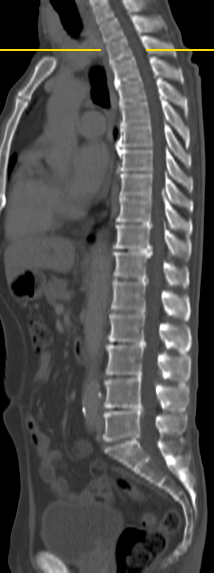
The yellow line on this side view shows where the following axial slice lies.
The line crosses the T3 vertebral body.
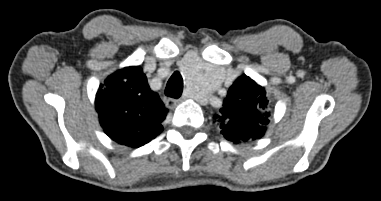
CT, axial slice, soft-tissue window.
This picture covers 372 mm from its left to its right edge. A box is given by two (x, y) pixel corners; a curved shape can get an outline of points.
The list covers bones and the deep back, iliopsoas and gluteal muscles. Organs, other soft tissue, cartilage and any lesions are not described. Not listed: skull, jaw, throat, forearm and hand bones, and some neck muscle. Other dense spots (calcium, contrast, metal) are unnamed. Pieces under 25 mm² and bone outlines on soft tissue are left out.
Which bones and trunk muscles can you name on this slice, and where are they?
[{"structure": "T3", "location": "(173, 99)-(203, 126) and outline (178, 133) (186, 141) (196, 135) (205, 135) (205, 138) (189, 153) (186, 169) (183, 167) (180, 145) (167, 138) (169, 135) (174, 136)"}, {"structure": "part of T4", "location": "(155, 142)-(168, 152) and (209, 142)-(219, 150) and (169, 130)-(177, 135)"}, {"structure": "left rib 1", "location": "(246, 68)-(266, 84)"}, {"structure": "left rib 2", "location": "(275, 102)-(283, 121)"}, {"structure": "left rib 3", "location": "(255, 139)-(268, 147)"}, {"structure": "left rib 4", "location": "(219, 141)-(227, 150)"}, {"structure": "right rib 1", "location": "(120, 50)-(143, 67)"}, {"structure": "right rib 2", "location": "(87, 79)-(98, 103)"}, {"structure": "right rib 3", "location": "(96, 131)-(111, 147)"}, {"structure": "right rib 4", "location": "(132, 132)-(166, 156)"}, {"structure": "left clavicle", "location": "(203, 45)-(230, 64)"}, {"structure": "right clavicle", "location": "(154, 38)-(178, 57)"}, {"structure": "left scapula", "location": "outline (321, 95) (330, 96) (334, 104) (330, 113) (318, 123) (305, 169) (293, 171) (302, 150) (292, 148) (292, 144) (280, 147) (260, 164) (245, 167) (251, 158) (260, 157) (298, 137) (308, 111)"}, {"structure": "right scapula", "location": "outline (49, 93) (64, 101) (62, 119) (69, 135) (75, 142) (85, 143) (84, 149) (78, 153) (77, 168) (64, 161) (67, 145) (59, 127) (57, 111) (45, 100) and (87, 146)-(113, 176)"}, {"structure": "left paraspinal muscles", "location": "(192, 147)-(222, 167)"}, {"structure": "right paraspinal muscles", "location": "(153, 147)-(180, 167)"}]